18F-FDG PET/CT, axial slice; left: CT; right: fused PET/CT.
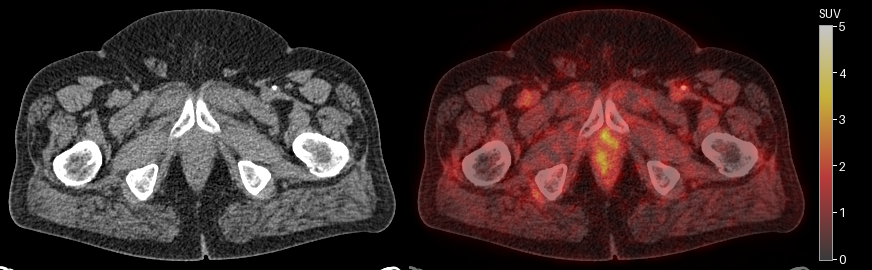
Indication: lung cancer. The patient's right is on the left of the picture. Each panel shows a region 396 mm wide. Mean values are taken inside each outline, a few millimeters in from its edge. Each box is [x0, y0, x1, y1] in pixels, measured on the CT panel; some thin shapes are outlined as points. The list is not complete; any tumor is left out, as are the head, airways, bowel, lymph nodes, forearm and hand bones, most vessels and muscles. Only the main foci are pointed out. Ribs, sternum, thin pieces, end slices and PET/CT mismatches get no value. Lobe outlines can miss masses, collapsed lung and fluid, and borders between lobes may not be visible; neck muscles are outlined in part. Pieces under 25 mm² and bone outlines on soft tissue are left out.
The slice passes through the pelvis.
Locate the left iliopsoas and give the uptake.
At [291, 107, 310, 130]; SUVmean 1.2.
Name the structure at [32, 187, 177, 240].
Right gluteus maximus, SUVmean 0.7.
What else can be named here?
Right femur: [53, 140, 101, 186]; SUVmean 0.7
Right iliopsoas: [86, 119, 100, 140]; SUVmean 1.0
Left gluteus maximus: [221, 174, 368, 240]; SUVmean 0.7
Right pubic bone: [169, 99, 193, 140]; SUVmean 1.2
Left ischium: [238, 161, 270, 195]; SUVmean 0.8
Left pubic body: [197, 98, 220, 135]; SUVmean 1.2
Right ischium: [126, 164, 157, 200]; SUVmean 1.1
Left femur: [292, 132, 349, 177]; SUVmean 0.6